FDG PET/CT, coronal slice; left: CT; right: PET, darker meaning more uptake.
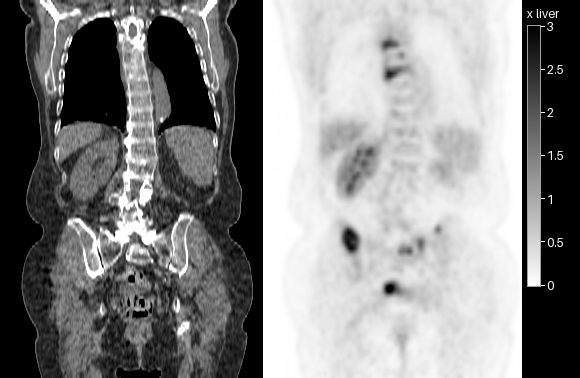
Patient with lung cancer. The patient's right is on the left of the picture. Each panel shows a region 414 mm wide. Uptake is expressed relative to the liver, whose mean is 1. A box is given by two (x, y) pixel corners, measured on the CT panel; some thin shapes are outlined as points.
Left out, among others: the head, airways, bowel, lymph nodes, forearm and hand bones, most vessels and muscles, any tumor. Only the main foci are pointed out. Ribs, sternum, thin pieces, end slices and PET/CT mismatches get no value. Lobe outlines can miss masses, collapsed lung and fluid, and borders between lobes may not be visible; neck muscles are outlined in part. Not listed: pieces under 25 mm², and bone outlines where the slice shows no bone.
The plane lies in the back part of the trunk.
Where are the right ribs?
Outline (97, 12) (111, 12) (111, 15) (106, 15) (105, 18) (93, 18) (92, 21) (87, 21) (86, 24) (80, 24) (79, 27) (80, 22) (85, 22) (86, 19) (90, 19) (91, 16) (96, 16) and (114, 22)-(119, 27) and (119, 34)-(120, 40) and (65, 37)-(71, 49) and (61, 53)-(67, 65) and (59, 69)-(64, 80) and (59, 84)-(63, 96) and (56, 100)-(61, 115) and (54, 122)-(59, 133) and (54, 150)-(57, 158).
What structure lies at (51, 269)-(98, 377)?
Right gluteus maximus, about 0.3 x liver.
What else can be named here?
Left gluteus maximus: (194, 275)-(229, 377); about 0.3 x liver
Right iliac bone: (68, 219)-(102, 277); about 0.8 x liver away from the focus
Left gluteus medius: (189, 222)-(213, 283); about 0.3 x liver
Liver: (59, 122)-(101, 161); here 1.0 times the whole liver's mean
Right pelvic bone: (100, 303)-(104, 315)
Left ribs: (160, 12)-(180, 21) and (145, 19)-(150, 24) and (187, 28)-(196, 40) and (142, 34)-(144, 40) and (196, 47)-(202, 55) and (201, 59)-(205, 71) and (204, 75)-(209, 86) and (208, 94)-(215, 105) and (214, 112)-(219, 127) and (214, 137)-(217, 146)
Sacrum: (97, 231)-(127, 268) and (142, 231)-(171, 268) and (125, 247)-(152, 261); about 0.8 x liver
Aorta: (152, 66)-(171, 124); about 0.6 x liver
Lower lobe of the left lung: (148, 34)-(215, 130); about 0.2 x liver
Lower lobe of the right lung: (61, 50)-(124, 130); about 0.3 x liver
Left ischium: (177, 322)-(188, 336)
Left paraspinal muscles: (135, 0)-(151, 18) and (147, 203)-(167, 218); about 0.6 x liver
Left scapula: outline (208, 0) (218, 0) (218, 2) (216, 2) (215, 3) (215, 5) (213, 6) (213, 8) (211, 8) (210, 9) (210, 11) (208, 12) (208, 15) (206, 16) (206, 18) (205, 19) (205, 21) (207, 25) (207, 30) (208, 31) (208, 43) (210, 47) (211, 58) (212, 59) (212, 61) (213, 62) (213, 65) (214, 66) (214, 68) (216, 72) (217, 77) (218, 78) (218, 86) (217, 87) (217, 90) (212, 90) (212, 84) (213, 83) (214, 72) (213, 71) (213, 69) (211, 68) (211, 53) (209, 52) (209, 50) (208, 49) (208, 34) (207, 33) (207, 31) (206, 30) (205, 25) (203, 21) (203, 19) (201, 18) (201, 16) (200, 15) (196, 15) (196, 12) (201, 12) (202, 11) (202, 9) (204, 9) (205, 8) (206, 3) (208, 2) and (182, 6)-(192, 11); about 0.4 x liver
Right scapula: outline (40, 0) (50, 0) (57, 12) (75, 12) (76, 9) (77, 12) (77, 15) (69, 15) (68, 18) (62, 18) (55, 28) (55, 46) (51, 62) (55, 87) (53, 93) (48, 93) (45, 75) (51, 65) (51, 53) (54, 46) (54, 19); about 0.5 x liver
Right paraspinal muscles: (112, 3)-(128, 18); about 0.5 x liver
Vertebrae (parts of 16 levels): (131, 6)-(133, 11) and (113, 9)-(115, 15) and (126, 16)-(138, 21) and (122, 22)-(129, 40) and (135, 22)-(143, 36) and (122, 37)-(143, 49) and (122, 50)-(144, 65) and (124, 62)-(146, 77) and (127, 78)-(149, 93) and (128, 94)-(152, 108) and (128, 109)-(152, 124) and (125, 125)-(154, 143) and (126, 144)-(156, 158) and (125, 159)-(155, 180) and (123, 175)-(129, 190) and (139, 181)-(152, 205) and (109, 191)-(141, 218) and (146, 194)-(150, 199) and outline (117, 206) (121, 209) (122, 219) (146, 219) (149, 224) (146, 227) (136, 227) (135, 224) (131, 224) (130, 227) (120, 227) (119, 221) (103, 221) (102, 216) (115, 215) and (116, 222)-(119, 227) and (120, 225)-(133, 236) and (101, 228)-(105, 230) and (135, 228)-(149, 233); about 0.7 x liver outside the foci
Left iliac bone: (169, 216)-(193, 274); about 0.7 x liver
Right kidney: (70, 141)-(118, 199); about 1.3 x liver
Right gluteus medius: (56, 225)-(85, 283); about 0.4 x liver
Upper lobe of the left lung: (149, 16)-(195, 55); about 0.2 x liver
Right psoas muscle: outline (119, 169) (121, 169) (119, 180) (117, 181) (112, 193) (109, 193) (108, 196) (106, 193) (107, 187) (109, 186) (113, 175) (115, 172) (118, 172)
Upper lobe of the right lung: (65, 19)-(115, 90); about 0.2 x liver
Left psoas muscle: (157, 175)-(163, 190)
Left pelvic bone: (173, 297)-(179, 311)
Spleen: (165, 125)-(213, 186); about 0.7 x liver
On PET there is increased uptake at (85, 184)-(88, 190) and (104, 150)-(108, 155), in or next to the right kidney (highest among them: up to 2.2 x liver).
Focal uptake in the right iliac bone, at (81, 228)-(94, 252): up to 2.9 x liver. There is a focus of increased uptake at the edge of the spine (up to 2.7 x liver), at (121, 69)-(133, 80). A focus of increased uptake lies at the edge of the spine, at (118, 41)-(129, 49); up to 2.3 x liver. Uptake next to a vertebra can come from degenerative change or muscle, though infection, inflammation or a tumor can look alike.
There is also increased uptake at (122, 284)-(133, 293) (peak above the display maximum of 3 x liver).